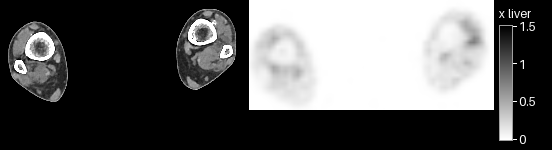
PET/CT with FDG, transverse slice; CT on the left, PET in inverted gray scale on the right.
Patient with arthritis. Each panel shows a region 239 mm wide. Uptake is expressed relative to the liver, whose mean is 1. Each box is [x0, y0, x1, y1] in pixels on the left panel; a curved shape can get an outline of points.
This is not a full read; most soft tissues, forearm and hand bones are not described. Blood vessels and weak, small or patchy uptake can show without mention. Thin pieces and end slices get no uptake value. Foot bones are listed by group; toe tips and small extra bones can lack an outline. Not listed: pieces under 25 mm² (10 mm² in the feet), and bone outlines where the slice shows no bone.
The slice passes through the lower legs.
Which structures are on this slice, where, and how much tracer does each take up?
On this slice:
- Left fibula: [221, 44, 232, 57]
- Right fibula: [15, 60, 26, 73]
- Left tibia: [189, 18, 217, 45]; mean uptake 0.1 times the liver's
- Right tibia: [24, 32, 54, 60]; mean uptake 0.1 times the liver's